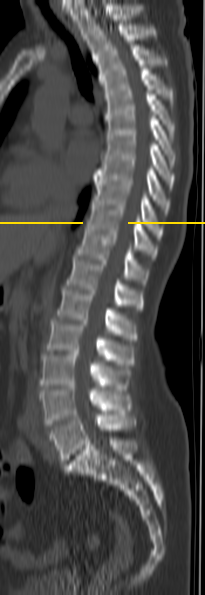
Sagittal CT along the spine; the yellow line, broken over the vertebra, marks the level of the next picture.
The line crosses the T10 vertebral body.
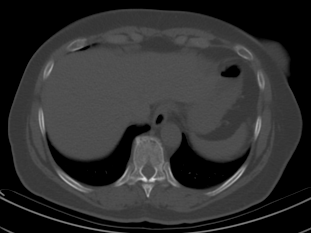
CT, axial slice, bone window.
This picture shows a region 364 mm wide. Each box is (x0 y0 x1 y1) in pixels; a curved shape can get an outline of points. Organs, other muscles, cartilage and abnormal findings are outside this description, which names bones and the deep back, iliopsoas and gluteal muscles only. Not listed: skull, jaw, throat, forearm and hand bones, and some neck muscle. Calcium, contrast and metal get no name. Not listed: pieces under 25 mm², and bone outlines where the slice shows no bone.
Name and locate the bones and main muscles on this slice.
Part of T9: (142 184 152 196). T10: (127 137 164 184). Left rib 7: (257 71 264 90). Left rib 8: (254 117 260 139). The left rib 9 is at outline 245,165 242,173 230,185 214,195 206,195 206,193 224,184. The left rib 10 is at (164 163 178 186). Right rib 6 at (67 45 75 50). The right rib 7 is at (43 61 52 79). The right rib 8 is at (38 109 44 136). Right rib 9 at (56 170 91 192). The right rib 10 is at (115 164 132 185). The left paraspinal muscles are at (151 186 192 208). The right paraspinal muscles are at (100 185 143 206).